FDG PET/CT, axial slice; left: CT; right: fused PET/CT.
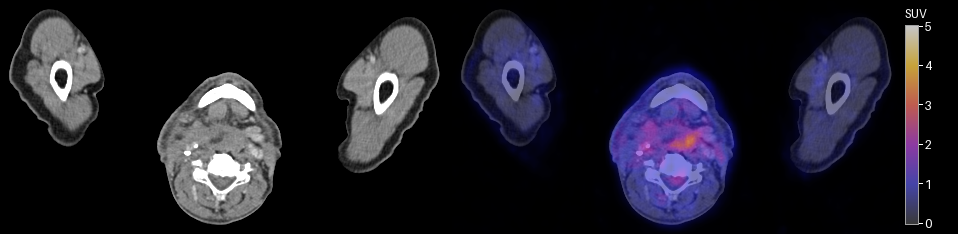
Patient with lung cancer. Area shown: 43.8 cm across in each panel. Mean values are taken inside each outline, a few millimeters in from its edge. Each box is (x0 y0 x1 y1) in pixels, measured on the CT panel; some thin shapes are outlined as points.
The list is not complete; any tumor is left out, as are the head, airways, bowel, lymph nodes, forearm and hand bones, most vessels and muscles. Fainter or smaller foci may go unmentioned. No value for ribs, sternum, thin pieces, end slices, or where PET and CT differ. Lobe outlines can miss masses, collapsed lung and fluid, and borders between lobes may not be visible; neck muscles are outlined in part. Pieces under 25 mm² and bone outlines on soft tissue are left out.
Level of the middle cervical spine.
Structures:
Left humerus: (374 70 398 113); SUVmean 0.4
Right humerus: (50 59 71 99); SUVmean 0.5
Cervical vertebra: outline 214,155 230,156 238,164 239,172 249,162 250,169 246,173 249,180 233,186 223,200 218,200 210,185 196,180 193,174 206,172 217,190 227,189 237,176 208,171 and (193 161 201 164); SUVmean 1.0
There is a focus of increased uptake at the level of the middle of the neck, left of the midline, in front of the spine (peak SUV 3.3 in this picture), at (221 135 242 147).